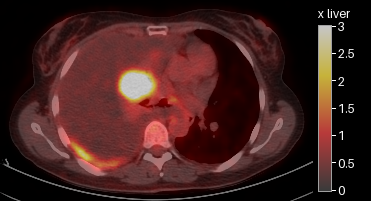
PET/CT with FDG, axial view; PET fused with CT.
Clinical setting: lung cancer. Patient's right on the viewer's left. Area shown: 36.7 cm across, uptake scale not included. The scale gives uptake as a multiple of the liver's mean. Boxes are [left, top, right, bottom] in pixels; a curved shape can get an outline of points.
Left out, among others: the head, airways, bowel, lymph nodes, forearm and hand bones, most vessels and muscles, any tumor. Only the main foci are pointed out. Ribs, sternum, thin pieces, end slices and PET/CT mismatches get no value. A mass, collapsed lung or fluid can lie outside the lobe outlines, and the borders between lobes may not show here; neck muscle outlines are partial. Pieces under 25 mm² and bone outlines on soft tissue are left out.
Chest.
[{"structure": "left lower lobe", "location": "[175, 113, 254, 163]", "uptake": "mean uptake 0.4 times the liver's"}, {"structure": "left upper lobe", "location": "[196, 30, 259, 124]", "uptake": "mean uptake 0.3 times the liver's"}, {"structure": "aorta", "location": "[169, 57, 194, 81] and [169, 117, 188, 136]", "uptake": "mean uptake 0.8 times the liver's"}, {"structure": "junction of the right ventricular outflow tract and the main pulmonary artery", "location": "[193, 47, 213, 76]"}, {"structure": "pulmonary artery", "location": "[153, 86, 169, 95] and [211, 125, 216, 129]"}, {"structure": "left deep back muscles", "location": "[164, 161, 191, 178]", "uptake": "mean uptake 0.3 times the liver's"}, {"structure": "right deep back muscles", "location": "[128, 162, 156, 179]", "uptake": "mean uptake 0.4 times the liver's"}, {"structure": "left scapula", "location": "[251, 119, 282, 152]"}, {"structure": "right scapula", "location": "[32, 123, 68, 157]"}, {"structure": "sternum", "location": "[147, 26, 167, 34]"}, {"structure": "vertebra", "location": "[144, 122, 168, 147] and [144, 154, 171, 168]", "uptake": "mean uptake 1.1 times the liver's"}, {"structure": "right ribs", "location": "[60, 52, 76, 77] and [52, 96, 58, 116] and [59, 128, 69, 146] and [78, 159, 104, 175]"}, {"structure": "left ribs", "location": "[236, 42, 252, 65] and [259, 90, 264, 110] and [249, 124, 259, 143] and [213, 152, 241, 171]"}]
A focus of increased uptake lies in the chest, right of the midline, at [118, 69, 156, 102]; peak above 3 times the liver's mean, the top of the scale. Focal uptake in the chest, right of the midline, next to a right rib, at [71, 142, 116, 166]: peak uptake 2.6 times the liver's mean.